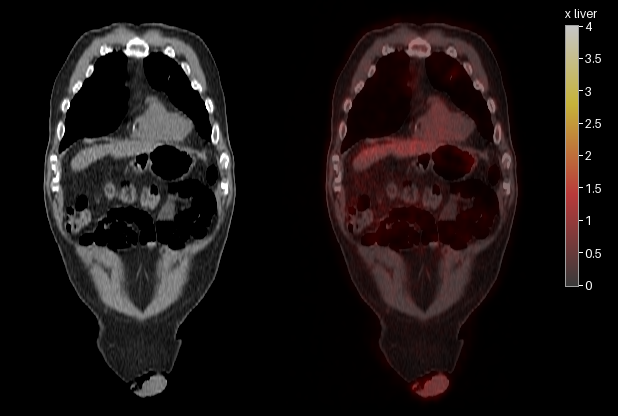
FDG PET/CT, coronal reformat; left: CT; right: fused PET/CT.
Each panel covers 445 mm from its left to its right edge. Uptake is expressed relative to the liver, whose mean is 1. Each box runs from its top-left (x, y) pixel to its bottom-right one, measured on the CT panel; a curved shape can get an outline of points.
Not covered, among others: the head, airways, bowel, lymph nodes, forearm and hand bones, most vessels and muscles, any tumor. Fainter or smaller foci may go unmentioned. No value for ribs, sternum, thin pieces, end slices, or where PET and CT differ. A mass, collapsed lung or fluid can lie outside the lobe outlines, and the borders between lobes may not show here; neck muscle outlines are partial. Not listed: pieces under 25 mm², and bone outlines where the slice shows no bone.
The plane lies in the front part of the trunk.
| Structure | Location | Uptake |
|---|---|---|
| liver | (71, 141) to (158, 171) | here 0.8 times the whole liver's mean |
| right middle lobe | (60, 100) to (124, 149) | mean uptake 0.1 times the liver's |
| left upper lobe | outline (152, 53) (162, 53) (163, 56) (168, 56) (182, 69) (185, 77) (188, 78) (191, 90) (199, 94) (201, 102) (204, 103) (204, 108) (207, 109) (210, 137) (204, 137) (204, 134) (200, 133) (196, 122) (187, 112) (184, 112) (183, 108) (179, 108) (175, 102) (172, 102) (171, 97) (165, 90) (162, 90) (161, 87) (153, 87) (153, 84) (150, 83) (145, 71) (145, 59) (147, 56) (151, 56) | mean uptake 0.2 times the liver's |
| right upper lobe | (74, 50) to (127, 105) | mean uptake 0.2 times the liver's |
| stomach | (129, 144) to (195, 180) | mean uptake 0.3 times the liver's |
| myocardium | (178, 119) to (192, 130) | - |
| right ventricle | (135, 97) to (183, 140) | mean uptake 0.6 times the liver's |
| sternum | (126, 38) to (148, 55) | - |
| right ribs | (87, 66) to (93, 77) and (73, 81) to (80, 93) and (62, 100) to (69, 112) and (57, 122) to (64, 140) and (51, 156) to (55, 162) | - |
| left ribs | (182, 66) to (189, 74) and (192, 81) to (201, 93) and (205, 100) to (212, 112) and (212, 125) to (218, 143) and (222, 153) to (227, 162) | - |